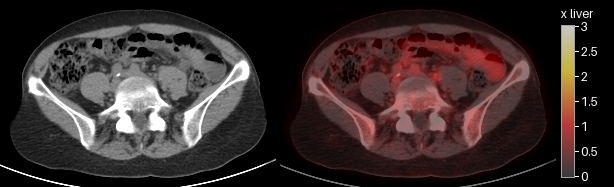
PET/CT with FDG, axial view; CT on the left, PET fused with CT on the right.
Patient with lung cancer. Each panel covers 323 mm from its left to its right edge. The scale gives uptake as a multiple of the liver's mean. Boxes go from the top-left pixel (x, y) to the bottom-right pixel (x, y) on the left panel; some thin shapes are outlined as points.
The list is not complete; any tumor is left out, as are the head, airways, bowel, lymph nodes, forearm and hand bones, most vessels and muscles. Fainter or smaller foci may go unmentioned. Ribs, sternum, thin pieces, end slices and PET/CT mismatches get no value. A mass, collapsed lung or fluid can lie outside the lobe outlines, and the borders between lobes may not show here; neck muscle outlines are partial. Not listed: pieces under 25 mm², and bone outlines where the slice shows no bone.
Level of the iliac crests.
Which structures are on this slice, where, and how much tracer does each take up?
[{"structure": "left common iliac artery", "location": "(131, 64) to (141, 71)"}, {"structure": "right iliac artery", "location": "(112, 64) to (121, 77)"}, {"structure": "left iliac vein", "location": "(123, 68) to (145, 76)"}, {"structure": "right iliac vein", "location": "(111, 78) to (119, 90)"}, {"structure": "left deep back muscles", "location": "(146, 134) to (181, 156)", "uptake": "mean uptake 0.2 times the liver's"}, {"structure": "right deep back muscles", "location": "(96, 130) to (137, 158)", "uptake": "mean uptake 0.3 times the liver's"}, {"structure": "left gluteus medius", "location": "(203, 82) to (242, 131)", "uptake": "mean uptake 0.2 times the liver's"}, {"structure": "right gluteus medius", "location": "outline (39, 97) (69, 116) (75, 125) (76, 136) (72, 136) (44, 114) (36, 102)", "uptake": "mean uptake 0.2 times the liver's"}, {"structure": "left psoas", "location": "(158, 67) to (185, 97)", "uptake": "mean uptake 0.2 times the liver's"}, {"structure": "left iliacus", "location": "(192, 85) to (216, 105)"}, {"structure": "right psoas", "location": "(81, 73) to (108, 101)", "uptake": "mean uptake 0.2 times the liver's"}, {"structure": "right iliacus", "location": "(58, 96) to (82, 111)"}, {"structure": "left ilium", "location": "outline (242, 60) (248, 68) (246, 78) (225, 88) (210, 102) (201, 121) (200, 137) (189, 146) (184, 136) (185, 114) (211, 95)", "uptake": "mean uptake 0.6 times the liver's"}, {"structure": "right ilium", "location": "outline (31, 77) (39, 78) (62, 103) (92, 121) (92, 143) (88, 148) (81, 142) (79, 130) (72, 117) (54, 102) (30, 90)", "uptake": "mean uptake 0.6 times the liver's"}, {"structure": "sacrum", "location": "(116, 121) to (122, 129) and (157, 118) to (165, 125)"}, {"structure": "vertebra", "location": "(101, 87) to (167, 132) and (150, 115) to (161, 129)", "uptake": "mean uptake 0.6 times the liver's"}]